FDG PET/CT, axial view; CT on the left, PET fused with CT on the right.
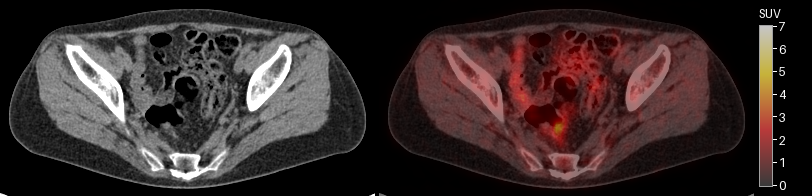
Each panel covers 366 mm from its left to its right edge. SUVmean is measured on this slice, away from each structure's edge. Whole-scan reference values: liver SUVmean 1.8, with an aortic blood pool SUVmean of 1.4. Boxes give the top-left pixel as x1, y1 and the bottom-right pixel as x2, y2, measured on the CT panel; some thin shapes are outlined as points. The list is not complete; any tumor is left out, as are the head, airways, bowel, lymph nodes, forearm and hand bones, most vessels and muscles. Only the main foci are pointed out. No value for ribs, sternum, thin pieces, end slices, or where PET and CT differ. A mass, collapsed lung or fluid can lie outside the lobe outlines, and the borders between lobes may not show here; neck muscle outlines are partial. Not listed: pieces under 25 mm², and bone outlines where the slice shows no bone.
Pelvis.
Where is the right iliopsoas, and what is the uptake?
Outline 71,37 119,55 122,60 119,74 112,76 82,48 69,42; SUVmean 0.8.
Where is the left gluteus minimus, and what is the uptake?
Outline 300,51 310,54 301,76 281,96 269,100 288,76; SUVmean 0.7.
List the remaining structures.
Left gluteus medius: x1=262 y1=52 x2=325 y2=117; SUVmean 0.8
Right external iliac vein: x1=122 y1=54 x2=131 y2=70
Right gluteus medius: outline 41,58 50,61 57,77 68,88 104,112 108,122 76,111 51,110 41,97 37,70; SUVmean 0.7
Right gluteus maximus: outline 51,111 76,115 128,141 144,158 147,170 138,170 114,151 58,127; SUVmean 0.6
Left ilium: x1=247 y1=45 x2=291 y2=110; SUVmean 1.2
Right gluteus minimus: outline 54,51 64,55 74,74 87,84 100,102 89,99 63,79 52,59; SUVmean 0.9
Sacrum: x1=170 y1=153 x2=225 y2=179 and x1=141 y1=149 x2=163 y2=170; SUVmean 1.1
Right ilium: outline 66,45 82,48 93,62 116,80 122,93 123,121 81,81 70,64; SUVmean 1.3
Left external iliac artery: x1=240 y1=44 x2=251 y2=56
Left gluteus maximus: outline 320,104 324,109 324,120 318,127 271,140 233,167 223,164 237,144 262,124; SUVmean 0.5
Right external iliac artery: x1=115 y1=46 x2=124 y2=53
Left iliopsoas: outline 282,34 294,34 296,40 282,43 264,62 253,70 246,70 243,60 248,52; SUVmean 0.8
Left external iliac vein: x1=234 y1=55 x2=242 y2=73